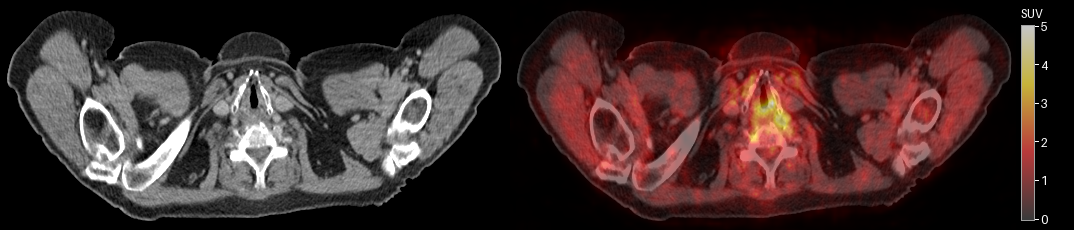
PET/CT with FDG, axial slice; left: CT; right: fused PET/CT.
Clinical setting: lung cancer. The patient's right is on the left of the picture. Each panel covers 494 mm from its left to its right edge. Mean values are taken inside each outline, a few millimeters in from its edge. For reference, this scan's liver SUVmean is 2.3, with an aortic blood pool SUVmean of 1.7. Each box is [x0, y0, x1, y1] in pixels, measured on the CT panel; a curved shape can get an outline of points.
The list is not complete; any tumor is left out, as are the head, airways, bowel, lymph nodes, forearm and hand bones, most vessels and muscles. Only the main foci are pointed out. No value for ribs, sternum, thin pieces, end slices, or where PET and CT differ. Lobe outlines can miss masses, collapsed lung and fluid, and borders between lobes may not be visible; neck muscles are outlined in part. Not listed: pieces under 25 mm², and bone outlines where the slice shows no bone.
The slice passes through the lower neck.
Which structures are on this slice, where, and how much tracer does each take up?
| Structure | Location | Uptake |
|---|---|---|
| left deep back muscles (part) | [268, 159, 294, 188] | SUVmean 1.0 |
| right deep back muscles (part) | [222, 164, 250, 189] | SUVmean 1.3 |
| left clavicle | [381, 155, 394, 174] | - |
| right clavicle | outline 188,116 191,121 185,139 165,170 141,189 126,187 121,176 124,163 136,165 146,160 | SUVmean 0.9 |
| left humerus | [387, 90, 430, 144] | SUVmean 1.3 |
| right humerus | [80, 99, 124, 162] | SUVmean 0.8 |
| left scapula | [389, 141, 421, 167] | SUVmean 0.9 |
| right scapula | [85, 161, 123, 184] and [137, 138, 142, 149] | SUVmean 1.0 |
| cervical vertebra | outline 260,122 269,132 277,125 279,127 279,134 274,132 271,137 276,142 274,147 285,148 287,154 272,158 264,170 264,186 255,186 255,168 247,160 232,160 231,152 237,152 238,147 228,144 237,145 242,140 234,130 241,136 and [280, 136, 290, 141] | SUVmean 1.9 |
A focus of increased uptake lies in the lower neck, near the midline, next to the spine, at [246, 96, 278, 128]; peak SUV 4.9 in this picture.